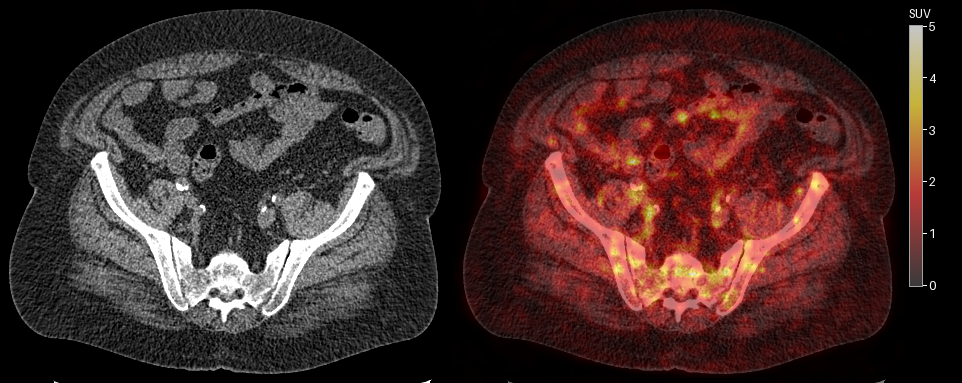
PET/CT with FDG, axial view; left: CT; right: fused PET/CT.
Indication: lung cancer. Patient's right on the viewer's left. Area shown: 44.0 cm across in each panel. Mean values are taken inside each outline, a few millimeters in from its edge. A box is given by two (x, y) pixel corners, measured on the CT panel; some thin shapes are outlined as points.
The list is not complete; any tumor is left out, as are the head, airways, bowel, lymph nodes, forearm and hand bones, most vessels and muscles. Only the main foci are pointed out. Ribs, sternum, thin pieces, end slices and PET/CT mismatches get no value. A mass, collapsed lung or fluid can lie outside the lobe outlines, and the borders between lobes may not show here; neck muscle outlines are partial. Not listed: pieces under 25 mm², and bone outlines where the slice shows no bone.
Pelvic level.
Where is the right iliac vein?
At (181, 191)-(196, 207).
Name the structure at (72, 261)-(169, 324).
Right gluteus maximus, SUVmean 0.9.
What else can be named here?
Left gluteus minimus: outline (361, 213) (363, 213) (363, 223) (354, 235) (342, 243) (326, 246) (327, 242) (350, 227)
Right gluteus medius: (69, 196)-(157, 276); SUVmean 1.3
Left iliopsoas: (280, 179)-(356, 238); SUVmean 1.6
Left iliac vein: (260, 208)-(276, 224)
Right gluteus minimus: outline (90, 179) (94, 179) (108, 206) (139, 236) (110, 223) (98, 210) (93, 201); SUVmean 1.4
Left iliac artery: (272, 194)-(283, 204)
Right iliopsoas: (115, 177)-(180, 229); SUVmean 1.6
Right ilium: outline (100, 151) (108, 153) (109, 172) (126, 206) (141, 221) (168, 234) (171, 260) (185, 309) (178, 309) (167, 297) (146, 237) (126, 223) (106, 200) (92, 169) (92, 159); SUVmean 2.0
Sacrum: (172, 239)-(286, 320); SUVmean 2.5
Left gluteus maximus: (277, 277)-(370, 330); SUVmean 0.9
Left ilium: outline (360, 171) (368, 174) (374, 184) (350, 226) (310, 253) (294, 279) (285, 303) (276, 312) (263, 313) (263, 307) (277, 289) (290, 244) (316, 236) (346, 212) (357, 195); SUVmean 2.2
Right deep back muscles: (190, 305)-(217, 327); SUVmean 1.3
Right iliac artery: (177, 177)-(188, 190)
Left deep back muscles: (230, 308)-(257, 330); SUVmean 1.1
Left gluteus medius: outline (377, 199) (386, 205) (393, 217) (390, 250) (385, 258) (379, 263) (347, 270) (316, 283) (301, 284) (301, 274) (312, 262) (350, 241) (363, 229); SUVmean 1.2